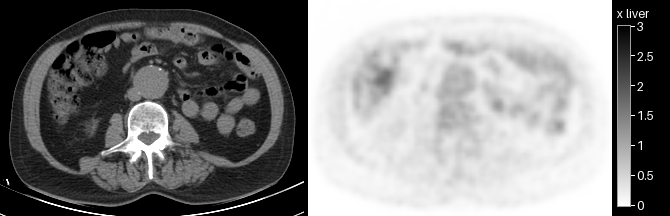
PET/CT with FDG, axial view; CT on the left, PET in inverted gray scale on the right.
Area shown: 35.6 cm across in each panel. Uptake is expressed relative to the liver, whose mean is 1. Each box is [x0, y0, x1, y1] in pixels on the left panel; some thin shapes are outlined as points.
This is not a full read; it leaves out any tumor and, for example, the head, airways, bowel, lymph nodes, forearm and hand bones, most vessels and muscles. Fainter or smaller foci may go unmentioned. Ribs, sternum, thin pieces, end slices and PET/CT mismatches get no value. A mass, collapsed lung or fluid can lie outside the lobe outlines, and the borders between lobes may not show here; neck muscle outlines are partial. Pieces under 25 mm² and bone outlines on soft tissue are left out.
The slice passes through the abdomen.
Structures:
- Right kidney: [87, 120, 97, 133]
- Aorta: [135, 65, 167, 98]; mean uptake 0.8 times the liver's
- Inferior vena cava: [127, 88, 140, 100]
- Left deep back muscles: [156, 152, 206, 187]; mean uptake 0.3 times the liver's
- Right deep back muscles: [95, 158, 146, 190]; mean uptake 0.3 times the liver's
- Left psoas: [173, 114, 196, 142]; mean uptake 0.4 times the liver's
- Right psoas: [106, 114, 122, 144]; mean uptake 0.4 times the liver's
- Vertebrae (parts of two levels): outline 144,102 154,103 165,112 166,132 173,143 151,152 151,177 148,158 142,149 102,154 126,139 130,111 and [155, 149, 160, 155] and [134, 151, 140, 159]; mean uptake 0.8 times the liver's